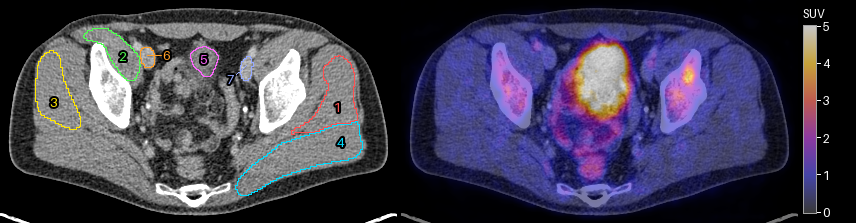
18F-FDG PET/CT, transverse slice; left: CT; right: fused PET/CT.
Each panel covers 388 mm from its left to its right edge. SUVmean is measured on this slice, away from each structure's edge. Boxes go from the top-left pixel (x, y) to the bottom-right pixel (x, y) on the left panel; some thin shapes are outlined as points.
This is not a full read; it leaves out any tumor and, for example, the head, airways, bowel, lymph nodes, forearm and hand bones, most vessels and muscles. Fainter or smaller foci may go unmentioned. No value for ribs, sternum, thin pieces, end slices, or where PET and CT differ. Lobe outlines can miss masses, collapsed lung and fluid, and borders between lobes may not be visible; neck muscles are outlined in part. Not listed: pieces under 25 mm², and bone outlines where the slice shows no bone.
The slice passes through the pelvis.
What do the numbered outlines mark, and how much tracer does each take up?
1: left gluteus medius, SUVmean 0.7
2: right iliopsoas, SUVmean 0.8
3: right gluteus medius, SUVmean 0.8
4: left gluteus maximus, SUVmean 0.6
5: urinary bladder, peak above SUV 5, the top of the scale
6: right external iliac vein, SUVmean 1.0
7: left external iliac vein
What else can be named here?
Left external iliac artery: (247, 45) to (257, 57)
Right external iliac artery: (132, 41) to (140, 49)
Right gluteus maximus: (38, 115) to (154, 197); SUVmean 0.7
Left gluteus minimus: outline (317, 55) (325, 56) (319, 98) (307, 117) (289, 126) (308, 92) (312, 61); SUVmean 0.8
Right gluteus minimus: (66, 47) to (102, 118); SUVmean 0.8
Left iliopsoas: (254, 32) to (314, 75); SUVmean 0.8
Left ilium and acetabulum: (260, 48) to (305, 132); SUVmean 1.9
Right ilium: (89, 44) to (131, 127); SUVmean 1.7
Sacrum: (157, 182) to (230, 206); SUVmean 0.7
On PET there is increased uptake at (176, 45) to (225, 113), in or next to the urinary bladder (peak above SUV 5, the top of the scale).